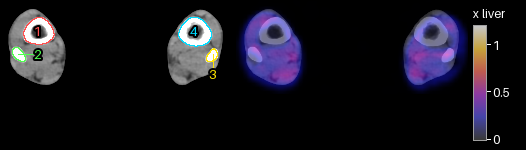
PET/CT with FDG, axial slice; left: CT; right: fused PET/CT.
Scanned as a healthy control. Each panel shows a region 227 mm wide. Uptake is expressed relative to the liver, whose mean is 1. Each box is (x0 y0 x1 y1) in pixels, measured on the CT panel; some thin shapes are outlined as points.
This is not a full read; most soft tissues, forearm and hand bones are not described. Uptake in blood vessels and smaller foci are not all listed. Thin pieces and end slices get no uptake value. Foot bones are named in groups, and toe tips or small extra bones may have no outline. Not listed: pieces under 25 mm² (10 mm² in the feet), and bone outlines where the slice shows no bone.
The slice passes through the lower legs.
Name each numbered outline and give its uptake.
1: right tibia, mean uptake 0.1 times the liver's
2: right fibula
3: left fibula
4: left tibia, mean uptake 0.1 times the liver's